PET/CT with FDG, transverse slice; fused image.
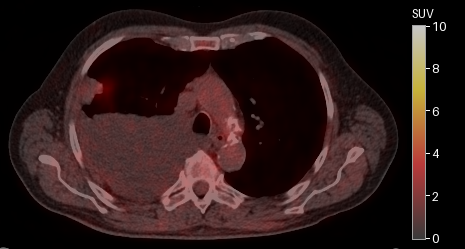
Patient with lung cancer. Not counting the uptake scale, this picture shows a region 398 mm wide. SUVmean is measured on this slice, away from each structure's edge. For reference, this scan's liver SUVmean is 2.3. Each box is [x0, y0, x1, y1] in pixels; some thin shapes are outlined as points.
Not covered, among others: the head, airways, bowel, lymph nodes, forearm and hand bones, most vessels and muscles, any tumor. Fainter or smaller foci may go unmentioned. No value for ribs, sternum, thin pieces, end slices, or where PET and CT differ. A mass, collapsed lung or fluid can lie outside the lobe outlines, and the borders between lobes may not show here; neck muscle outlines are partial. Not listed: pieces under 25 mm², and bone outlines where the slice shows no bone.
Chest.
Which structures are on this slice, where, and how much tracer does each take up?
Left lower lobe [225, 159, 304, 195]: SUVmean 0.5, well below the liver. Left upper lobe [210, 39, 326, 171]: SUVmean 0.4, well below the liver. The right upper lobe is at [84, 39, 207, 114], SUVmean 0.6, well below the liver. Aorta, [195, 75, 235, 123] and [218, 141, 246, 171], SUVmean 1.6, below the liver. Left deep back muscles, [207, 204, 243, 225], SUVmean 1.0. Right deep back muscles [159, 204, 198, 225]: SUVmean 0.9. Left scapula at outline 353,147 361,148 362,152 354,161 343,167 336,183 310,197 304,204 302,212 286,212 290,208 299,206 314,190 331,184. The right scapula is at outline 41,155 52,157 59,165 61,178 70,187 92,196 106,211 102,212 90,199 71,191 59,179 57,169 39,159. Sternum at [188, 36, 221, 50]. Vertebrae (parts of two levels) [184, 152, 218, 183] and [165, 181, 197, 209] and [204, 184, 239, 208] and [195, 199, 210, 212]: SUVmean 1.7. Right ribs at [82, 38, 120, 75] and [70, 124, 83, 166] and [161, 176, 184, 203] and [90, 183, 121, 209]. The left ribs are at [255, 32, 269, 38] and [319, 73, 332, 118] and [315, 147, 326, 172] and [217, 175, 244, 202] and [279, 181, 307, 205].